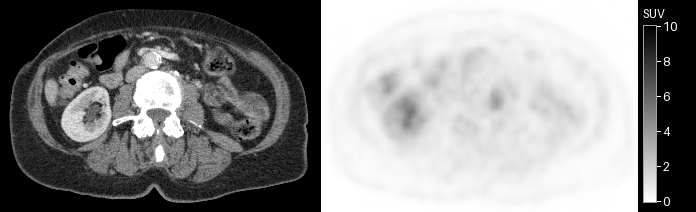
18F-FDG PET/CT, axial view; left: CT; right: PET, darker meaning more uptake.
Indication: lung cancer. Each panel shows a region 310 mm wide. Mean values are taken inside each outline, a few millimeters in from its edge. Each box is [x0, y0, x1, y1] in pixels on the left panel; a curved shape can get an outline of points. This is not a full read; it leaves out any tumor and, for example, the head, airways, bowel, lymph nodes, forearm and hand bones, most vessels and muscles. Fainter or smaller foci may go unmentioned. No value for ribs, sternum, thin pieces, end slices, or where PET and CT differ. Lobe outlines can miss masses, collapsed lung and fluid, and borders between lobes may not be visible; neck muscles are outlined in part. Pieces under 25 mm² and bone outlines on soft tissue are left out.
Abdomen.
On this slice:
- Right kidney: [60, 86, 110, 141]; SUVmean 2.8
- Liver: [45, 79, 58, 105]
- Aorta: [143, 51, 161, 67]; SUVmean 1.9
- Inferior vena cava: [127, 65, 144, 81]
- Left deep back muscles: [167, 134, 226, 179]; SUVmean 0.9
- Right deep back muscles: [90, 131, 152, 173]; SUVmean 0.7
- Left psoas: [187, 85, 202, 121]; SUVmean 1.2
- Right psoas: [114, 85, 130, 115]; SUVmean 1.4
- Vertebrae (parts of three levels): [137, 72, 170, 90] and outline 147,88 157,96 175,97 178,105 173,110 147,108 144,113 152,124 147,122 142,126 144,136 139,136 142,131 139,125 133,127 136,122 133,118 113,124 116,119 140,115 143,108 134,96 136,91 and [165, 114, 182, 136] and [143, 123, 153, 135] and [163, 125, 172, 135] and [133, 126, 139, 136] and [156, 145, 164, 161]
Increased uptake in or close to the right kidney lies at [79, 100, 94, 127]; peak SUV 5.4 in this picture.